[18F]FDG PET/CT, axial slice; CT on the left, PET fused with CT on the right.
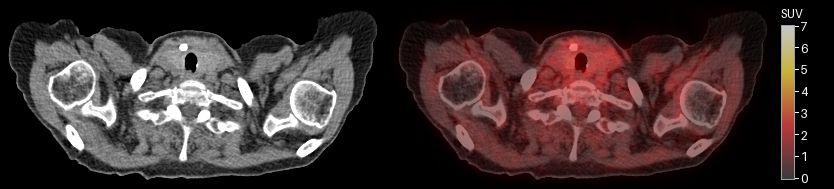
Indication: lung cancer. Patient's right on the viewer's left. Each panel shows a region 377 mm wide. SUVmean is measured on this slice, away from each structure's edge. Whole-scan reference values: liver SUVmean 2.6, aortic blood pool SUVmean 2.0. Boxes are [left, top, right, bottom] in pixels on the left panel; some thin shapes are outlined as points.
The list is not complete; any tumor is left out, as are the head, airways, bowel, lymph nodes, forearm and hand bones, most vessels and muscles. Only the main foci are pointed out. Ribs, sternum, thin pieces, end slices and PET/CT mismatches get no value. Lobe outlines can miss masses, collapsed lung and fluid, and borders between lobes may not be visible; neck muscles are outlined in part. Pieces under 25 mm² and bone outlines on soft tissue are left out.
The slice passes through the thoracic inlet.
| Structure | Location | Uptake |
|---|---|---|
| left thyroid lobe | [193, 49, 212, 73] | SUVmean 2.2, below the liver |
| right thyroid lobe | [171, 51, 184, 72] | - |
| left deep back muscles | [191, 128, 218, 154] | SUVmean 1.2 |
| right deep back muscles | [152, 123, 181, 151] | SUVmean 1.2 |
| left clavicle | [238, 78, 252, 103] | - |
| right clavicle | [131, 68, 146, 91] | - |
| left humerus | [290, 80, 335, 127] | SUVmean 0.6 |
| right humerus | [48, 60, 94, 109] | SUVmean 0.5 |
| left scapula | [264, 113, 301, 135] and [297, 139, 321, 156] | SUVmean 1.0 |
| right scapula | [77, 100, 115, 124] and [64, 125, 82, 149] | SUVmean 0.9 |
| vertebrae (parts of three levels) | [180, 80, 204, 88] and [168, 89, 210, 108] and [152, 107, 179, 123] and [171, 111, 181, 119] and [199, 111, 222, 133] and [197, 117, 205, 120] and [180, 129, 188, 160] | SUVmean 1.5 |
| right ribs | [139, 91, 169, 100] and [138, 110, 154, 119] | - |
| left ribs | [211, 94, 241, 108] and [221, 121, 238, 130] | - |